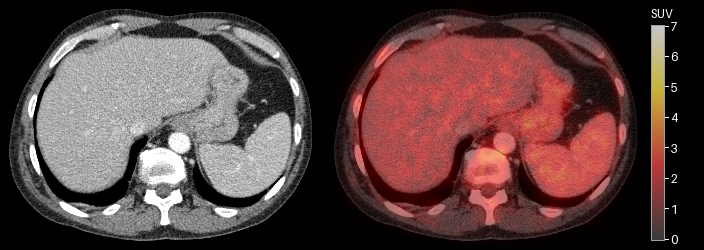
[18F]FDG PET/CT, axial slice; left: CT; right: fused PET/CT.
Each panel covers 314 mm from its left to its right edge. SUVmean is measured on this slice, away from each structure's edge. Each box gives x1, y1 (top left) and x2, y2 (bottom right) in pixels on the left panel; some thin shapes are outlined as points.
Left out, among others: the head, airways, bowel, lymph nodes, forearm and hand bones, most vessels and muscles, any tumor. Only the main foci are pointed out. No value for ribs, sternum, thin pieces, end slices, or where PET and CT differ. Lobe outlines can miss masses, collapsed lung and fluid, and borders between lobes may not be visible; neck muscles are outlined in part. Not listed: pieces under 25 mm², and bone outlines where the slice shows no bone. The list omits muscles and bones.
Lower chest and upper abdomen.
The liver is at x1=37 y1=36 x2=226 y2=190, SUVmean 1.9. Left lower lobe at outline 195,167 206,186 221,196 246,199 263,193 259,199 246,206 229,206 210,201 198,190 194,178. The right lower lobe is at outline 143,139 145,144 137,151 125,192 102,206 67,201 58,196 49,186 37,155 39,151 46,169 61,187 72,193 96,194 114,187 124,178 132,148 and x1=38 y1=80 x2=48 y2=99. Spleen, x1=200 y1=113 x2=290 y2=196, SUVmean 2.5, above the liver. Stomach x1=181 y1=63 x2=248 y2=141: SUVmean 2.5, above the liver. The aorta is at x1=169 y1=133 x2=189 y2=153, SUVmean 2.2, above the liver. The inferior vena cava is at x1=130 y1=120 x2=146 y2=135.